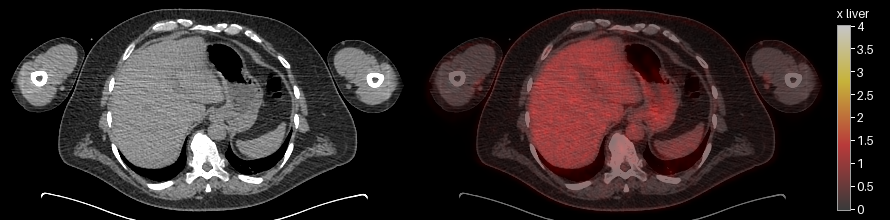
PET/CT with FDG, axial view; CT on the left, PET fused with CT on the right.
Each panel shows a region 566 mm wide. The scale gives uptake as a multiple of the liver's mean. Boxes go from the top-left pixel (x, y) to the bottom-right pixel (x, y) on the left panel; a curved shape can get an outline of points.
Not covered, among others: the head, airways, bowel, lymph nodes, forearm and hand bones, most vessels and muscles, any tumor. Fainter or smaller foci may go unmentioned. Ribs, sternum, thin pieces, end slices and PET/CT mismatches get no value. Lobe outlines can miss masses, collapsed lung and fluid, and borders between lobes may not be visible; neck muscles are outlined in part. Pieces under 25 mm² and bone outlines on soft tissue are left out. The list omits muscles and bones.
Lower chest and upper abdomen.
Liver, (111, 38) to (224, 167), mean uptake on this slice 1.0 times the whole liver's mean. Lower lobe of the left lung, outline (290, 128) (283, 155) (271, 168) (264, 171) (256, 173) (237, 171) (224, 155) (229, 146) (232, 153) (243, 160) (265, 157) (272, 154) (284, 142), about 0.4 x liver. The lower lobe of the right lung is at outline (185, 140) (184, 166) (174, 177) (166, 180) (157, 181) (141, 176) (122, 159) (119, 153) (134, 166) (145, 169) (163, 168) (170, 166) (177, 159), about 0.4 x liver. The spleen is at (236, 124) to (284, 156), about 0.6 x liver. Stomach with its contents (207, 43) to (262, 131): about 0.7 x liver. The aorta is at (208, 124) to (226, 140), about 0.8 x liver. IVC: (187, 115) to (196, 123).